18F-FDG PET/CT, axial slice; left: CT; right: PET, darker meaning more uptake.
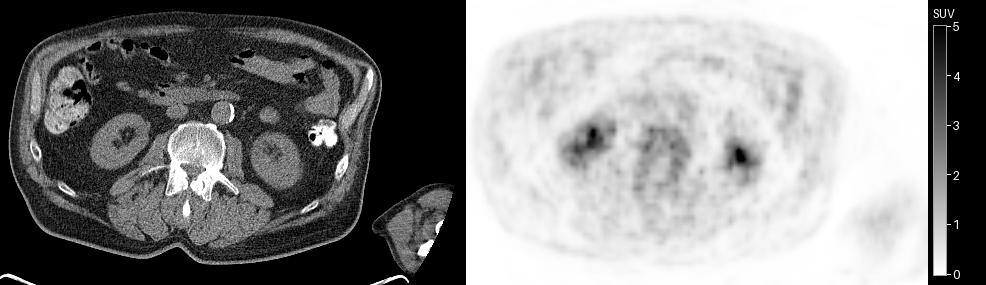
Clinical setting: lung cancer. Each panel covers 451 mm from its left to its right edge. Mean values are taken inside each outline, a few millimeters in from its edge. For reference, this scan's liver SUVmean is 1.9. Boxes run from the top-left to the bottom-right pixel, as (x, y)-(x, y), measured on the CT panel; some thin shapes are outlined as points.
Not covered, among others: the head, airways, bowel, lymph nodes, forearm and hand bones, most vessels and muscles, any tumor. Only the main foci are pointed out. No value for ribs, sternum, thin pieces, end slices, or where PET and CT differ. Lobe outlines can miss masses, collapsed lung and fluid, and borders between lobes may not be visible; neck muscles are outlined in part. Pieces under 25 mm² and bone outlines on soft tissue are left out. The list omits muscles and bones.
Abdominal level.
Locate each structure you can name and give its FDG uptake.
Left kidney, (250, 132)-(300, 188), SUVmean 1.9, similar to the liver. Right kidney, (90, 114)-(147, 168), SUVmean 2.1, similar to the liver. The aorta is at (211, 102)-(233, 124), SUVmean 1.4, below the liver. The inferior vena cava is at (167, 103)-(187, 118), SUVmean 1.1, below the liver.
On PET there is increased uptake at (269, 148)-(280, 162), in or next to the left kidney (peak above SUV 5, the top of the scale). Increased uptake in or close to the right kidney lies at (122, 128)-(129, 146); peak above SUV 5, the top of the scale.